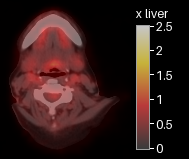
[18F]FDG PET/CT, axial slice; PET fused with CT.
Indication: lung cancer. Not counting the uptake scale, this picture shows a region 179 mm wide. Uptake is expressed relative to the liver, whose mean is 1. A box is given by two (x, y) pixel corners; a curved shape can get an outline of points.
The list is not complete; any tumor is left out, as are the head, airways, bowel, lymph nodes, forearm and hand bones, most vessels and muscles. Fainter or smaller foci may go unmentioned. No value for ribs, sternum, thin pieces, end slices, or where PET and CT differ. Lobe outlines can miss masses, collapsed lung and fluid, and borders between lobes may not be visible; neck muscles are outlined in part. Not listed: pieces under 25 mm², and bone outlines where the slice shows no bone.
Level of the middle cervical spine.
Cervical vertebrae (parts of three levels) at (48, 79)-(56, 82) and outline (44, 84) (48, 86) (58, 84) (72, 89) (70, 93) (67, 91) (44, 91) (42, 93) (43, 98) (49, 103) (54, 103) (61, 98) (70, 98) (68, 101) (58, 103) (52, 114) (44, 102) (34, 97) (34, 90) (40, 90) (42, 87) (39, 86) and (61, 92)-(70, 98).